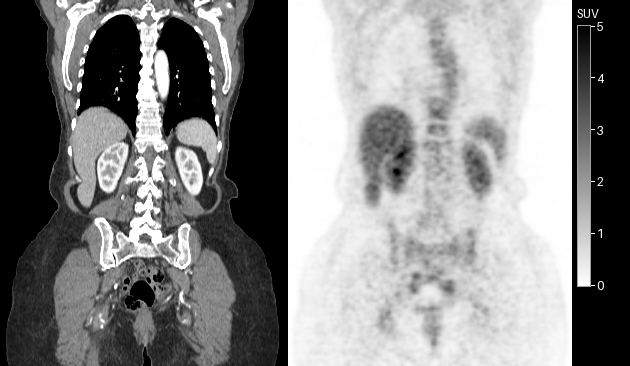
FDG PET/CT, coronal slice; left: CT; right: PET, darker meaning more uptake.
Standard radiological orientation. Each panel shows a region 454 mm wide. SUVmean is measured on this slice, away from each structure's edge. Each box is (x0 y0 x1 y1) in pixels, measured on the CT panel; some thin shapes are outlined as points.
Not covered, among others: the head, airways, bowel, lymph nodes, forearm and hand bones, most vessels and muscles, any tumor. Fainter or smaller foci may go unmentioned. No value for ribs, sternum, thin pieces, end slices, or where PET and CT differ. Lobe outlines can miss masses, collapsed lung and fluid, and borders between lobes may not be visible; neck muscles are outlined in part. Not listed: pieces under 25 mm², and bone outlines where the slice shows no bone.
The plane lies in the back part of the trunk.
| Structure | Location | Uptake |
|---|---|---|
| left kidney | (175 146 201 194) | SUVmean 3.0, similar to the liver |
| right kidney | (97 143 127 190) | SUVmean 3.4, above the liver |
| liver | (73 107 126 205) | SUVmean 2.9 |
| left lower lobe | (164 56 215 134) | SUVmean 0.6, well below the liver |
| right lower lobe | (78 51 140 134) | SUVmean 0.7, well below the liver |
| left upper lobe | (158 19 207 65) | SUVmean 0.6, well below the liver |
| right upper lobe | (85 15 138 65) | SUVmean 0.5, well below the liver |
| spleen | (176 120 215 162) | SUVmean 2.1, below the liver |
| aorta | (155 51 168 98) | SUVmean 2.2, below the liver |
| left deep back muscles | (155 184 180 224) and (153 0 164 8) | SUVmean 0.7 |
| right deep back muscles | (120 197 135 220) and (129 0 142 7) | - |
| left gluteus maximus | (186 248 232 365) | SUVmean 0.6 |
| right gluteus maximus | (55 246 99 365) | SUVmean 0.6 |
| left gluteus medius | (189 229 201 258) | SUVmean 0.7 |
| right gluteus medius | (85 223 100 258) | SUVmean 0.6 |
| left ilium | (175 223 189 267) | SUVmean 1.8 |
| left ischium | (183 319 185 322) | - |
| right ilium | (95 218 114 269) | SUVmean 1.6 |
| right ischium | (101 319 103 322) | - |
| sacrum | (112 233 178 266) | SUVmean 1.8 |
| left clavicle | (194 0 212 7) | - |
| right clavicle | (90 0 98 1) | - |
| left humerus | (227 2 230 7) | - |
| right humerus | (57 0 68 8) | - |
| left scapula | outline 200,6 206,11 211,8 219,8 221,13 218,17 219,31 226,43 230,64 229,87 225,93 222,91 222,86 225,82 225,68 219,39 213,24 198,16 197,11 | SUVmean 1.0 |
| right scapula | outline 87,0 94,2 94,8 92,12 81,17 75,28 74,40 67,62 67,76 70,83 70,89 68,89 62,74 62,60 69,27 67,9 75,2 85,4 | SUVmean 1.0 |
| vertebrae (parts of 18 levels) | (146 0 150 1) and (141 4 154 12) and (131 8 146 18) and (151 9 168 20) and (140 21 157 37) and (141 38 155 48) and (140 49 154 61) and (139 60 152 70) and (139 71 150 82) and (137 83 152 97) and (137 96 157 106) and (137 109 159 121) and (136 124 161 138) and (134 139 162 153) and (153 156 165 179) and (134 158 146 179) and (125 169 141 183) and (158 171 163 181) and (140 176 157 196) and (169 178 174 183) and (137 188 139 194) and (158 190 161 196) and (139 193 152 211) and (134 203 138 211) and (134 208 156 226) and (130 220 133 226) and (133 223 157 235) | SUVmean 2.0 |
| right ribs | outline 120,9 128,9 131,14 115,14 114,16 111,16 110,18 107,18 102,22 106,15 108,15 109,13 113,13 114,11 119,11 and (137 24 139 27) and (90 30 94 38) and (84 45 88 52) and (80 58 84 65) and (78 69 83 76) and (78 83 80 91) and (75 99 79 108) and (71 118 74 129) and (68 146 70 157) and (73 175 84 181) | - |
| left ribs | (158 23 161 27) and (194 26 201 35) and (203 41 207 48) and (207 54 211 61) and (209 68 213 74) and (211 79 213 87) and (212 96 215 104) and (214 114 217 125) and (217 141 220 151) and (163 145 166 149) and (209 167 212 174) | - |
On PET there is increased uptake at (105 169 111 175) and (109 150 116 157), in or next to the right kidney (highest among them: peak above SUV 5, the top of the scale).